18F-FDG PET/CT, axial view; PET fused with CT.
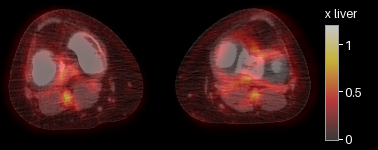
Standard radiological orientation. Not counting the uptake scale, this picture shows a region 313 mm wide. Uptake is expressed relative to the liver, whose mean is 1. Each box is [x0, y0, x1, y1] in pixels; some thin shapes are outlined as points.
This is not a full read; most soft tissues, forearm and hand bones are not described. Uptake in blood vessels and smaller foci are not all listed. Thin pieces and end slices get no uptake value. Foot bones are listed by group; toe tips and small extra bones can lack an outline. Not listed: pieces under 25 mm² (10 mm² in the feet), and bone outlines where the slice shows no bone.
Knee region.
Anatomy and uptake:
Left femur: [214, 38, 237, 70] and [269, 53, 283, 76]; mean uptake 0.1 times the liver's
Right femur: [67, 31, 105, 74] and [31, 48, 56, 86]; mean uptake 0.1 times the liver's
Left tibia: [224, 46, 267, 79]; mean uptake 0.2 times the liver's
Right tibia: [60, 63, 69, 74]